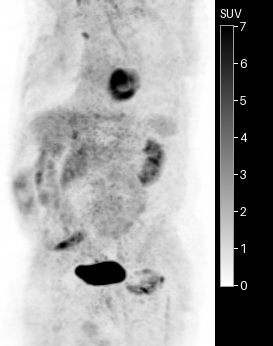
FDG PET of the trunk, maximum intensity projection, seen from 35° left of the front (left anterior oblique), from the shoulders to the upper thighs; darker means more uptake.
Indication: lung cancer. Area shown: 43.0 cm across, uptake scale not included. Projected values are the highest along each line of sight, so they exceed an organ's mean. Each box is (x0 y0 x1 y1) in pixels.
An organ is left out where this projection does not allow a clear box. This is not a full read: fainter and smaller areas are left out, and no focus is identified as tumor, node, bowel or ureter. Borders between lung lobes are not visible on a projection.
Heart (64 65 139 115): peak above the display maximum of SUV 7. Liver, (23 107 113 174), around SUV 2.7 as projected. Spleen, (140 111 178 148), around SUV 1.9 as projected. The left kidney is at (134 138 170 192), SUV up to 6.6 here. The right kidney is at (57 150 97 204), SUV up to 5.1 here. The bladder is at (73 260 127 291), peak above the display maximum of SUV 7.
Focal uptake over the left femur, at (139 287 149 294): peak above the display maximum of SUV 7. There is a focus of increased uptake over the liver (SUV up to 5.2 here), at (72 130 77 139). A focus of increased uptake lies in the right lung field, in or next to the upper lobe of the right lung, at (80 31 89 39); SUV up to 4.7 here. There is a focus of increased uptake in the lower neck, right of the midline (SUV up to 4.0 here), at (75 0 81 6). A focus of increased uptake lies in the lower neck, left of the midline, at (107 0 122 17); SUV up to 3.7 here. Focal uptake in the lower neck or upper chest, near the midline, at (105 11 117 34): SUV up to 3.1 here.
Further increased uptake at (54 232 84 250) and (35 171 42 184) (brightest of these: peak above the display maximum of SUV 7) lies outside the named organs, though on this projection it may overlap them. There is also increased uptake at (147 281 156 286) on this projection (SUV up to 4.6 here).